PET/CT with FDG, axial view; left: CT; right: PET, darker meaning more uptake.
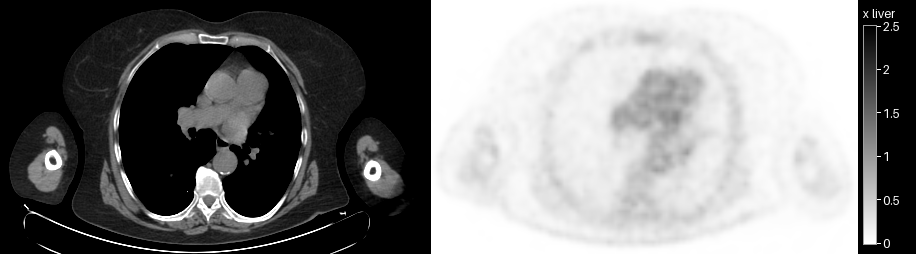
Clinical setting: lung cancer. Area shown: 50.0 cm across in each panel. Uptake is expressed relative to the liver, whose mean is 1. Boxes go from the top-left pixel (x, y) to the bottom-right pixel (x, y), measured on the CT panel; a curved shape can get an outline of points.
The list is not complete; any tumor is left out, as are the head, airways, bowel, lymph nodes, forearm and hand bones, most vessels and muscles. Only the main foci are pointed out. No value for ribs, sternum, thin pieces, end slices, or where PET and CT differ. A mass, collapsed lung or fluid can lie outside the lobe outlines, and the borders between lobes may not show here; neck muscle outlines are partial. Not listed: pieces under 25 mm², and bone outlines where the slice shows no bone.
The slice passes through the chest.
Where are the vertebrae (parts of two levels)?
At (196, 170) to (221, 196) and (198, 199) to (207, 208) and (212, 199) to (220, 208) and (201, 208) to (215, 219) and (223, 212) to (229, 217).
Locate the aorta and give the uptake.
At (206, 71) to (234, 100) and (213, 150) to (237, 174); mean uptake 0.8 times the liver's.
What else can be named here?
Right upper lobe: (119, 43) to (231, 156); mean uptake 0.1 times the liver's
Right deep back muscles: (183, 212) to (204, 227)
Right humerus: (45, 150) to (61, 169); mean uptake 0.2 times the liver's
Sternum: (199, 34) to (227, 44)
Left humerus: (364, 160) to (380, 180); mean uptake 0.2 times the liver's
Right lower lobe: (122, 130) to (216, 215); mean uptake 0.2 times the liver's
Pulmonary artery: (186, 106) to (226, 126) and (252, 149) to (258, 157); mean uptake 0.8 times the liver's
Left lower lobe: (223, 146) to (296, 216); mean uptake 0.2 times the liver's
Left ribs: (275, 58) to (286, 72) and (297, 97) to (304, 112) and (301, 130) to (306, 145) and (293, 158) to (301, 178) and outline (223, 195) (224, 200) (233, 211) (248, 218) (265, 215) (283, 197) (284, 199) (268, 218) (246, 222) (236, 220) (225, 210) (220, 202) (220, 197)
Main pulmonary artery: (237, 70) to (264, 104); mean uptake 0.8 times the liver's
Left deep back muscles: (212, 213) to (233, 225)
Left upper lobe: (238, 46) to (300, 156); mean uptake 0.2 times the liver's
Right ribs: (128, 51) to (152, 81) and (114, 111) to (118, 130) and (115, 145) to (121, 162) and (122, 173) to (134, 198) and outline (194, 195) (197, 197) (195, 205) (181, 219) (162, 220) (149, 215) (149, 213) (159, 216) (176, 215) (192, 202)